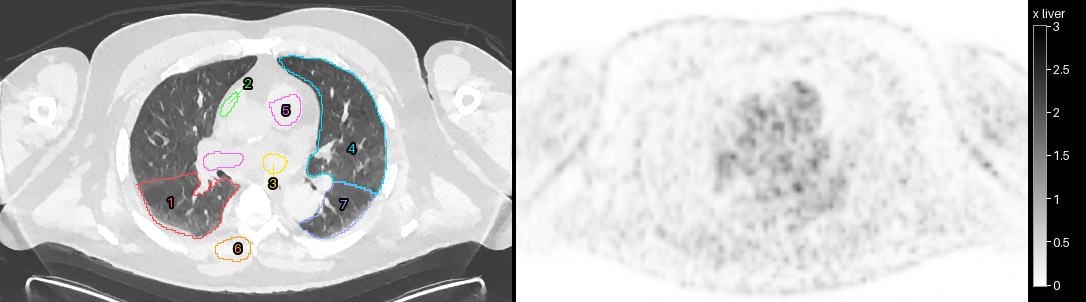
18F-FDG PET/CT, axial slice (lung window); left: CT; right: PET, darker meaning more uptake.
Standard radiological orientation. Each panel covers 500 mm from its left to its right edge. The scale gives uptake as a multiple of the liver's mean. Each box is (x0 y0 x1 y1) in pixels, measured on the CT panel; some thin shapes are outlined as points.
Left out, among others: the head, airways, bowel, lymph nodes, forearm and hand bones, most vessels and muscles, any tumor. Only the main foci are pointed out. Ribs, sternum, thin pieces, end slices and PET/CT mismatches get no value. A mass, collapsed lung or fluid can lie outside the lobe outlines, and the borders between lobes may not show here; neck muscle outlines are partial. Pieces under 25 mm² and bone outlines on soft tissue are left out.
The slice passes through the chest.
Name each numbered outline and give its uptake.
1: right lower lobe, mean uptake 0.2 times the liver's
2: right atrium
3: left atrium
4: left upper lobe, mean uptake 0.2 times the liver's
5: pulmonary artery, mean uptake 0.8 times the liver's
6: right deep back muscles, mean uptake 0.4 times the liver's
7: left lower lobe, mean uptake 0.3 times the liver's
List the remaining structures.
Right middle lobe: (192 145 197 163)
Right upper lobe: (129 55 257 183); mean uptake 0.2 times the liver's
Right ventricular outflow tract at its junction with the pulmonary artery: (268 83 296 101)
Aorta: (229 104 271 137) and (284 187 317 220); mean uptake 0.8 times the liver's
Left deep back muscles: (261 237 302 261); mean uptake 0.3 times the liver's
Left humerus: (456 86 481 114); mean uptake 0.3 times the liver's
Right humerus: (29 95 56 126); mean uptake 0.3 times the liver's
Left scapula: (405 222 413 232)
Right scapula: (101 227 115 241)
Sternum: (238 38 272 54)
Vertebrae (parts of three levels): (237 185 270 218) and (264 220 274 227) and (238 223 276 244) and (252 247 256 255); mean uptake 0.5 times the liver's
Right ribs: (161 71 168 79) and (117 130 126 181) and outline 134,211 174,245 187,250 183,252 169,249 155,241 141,229
Left ribs: (331 54 348 69) and (378 96 394 129) and (383 165 396 196) and (278 218 287 232) and (293 233 360 253)